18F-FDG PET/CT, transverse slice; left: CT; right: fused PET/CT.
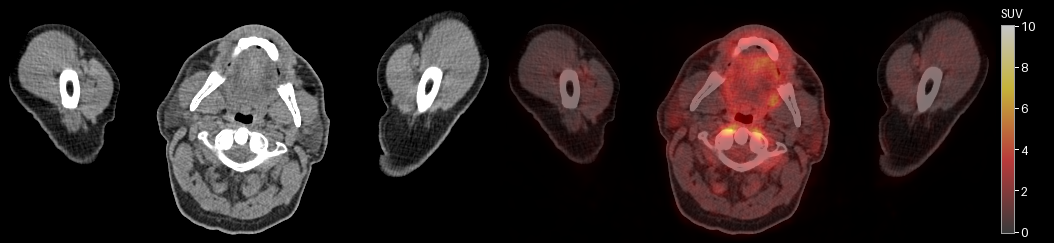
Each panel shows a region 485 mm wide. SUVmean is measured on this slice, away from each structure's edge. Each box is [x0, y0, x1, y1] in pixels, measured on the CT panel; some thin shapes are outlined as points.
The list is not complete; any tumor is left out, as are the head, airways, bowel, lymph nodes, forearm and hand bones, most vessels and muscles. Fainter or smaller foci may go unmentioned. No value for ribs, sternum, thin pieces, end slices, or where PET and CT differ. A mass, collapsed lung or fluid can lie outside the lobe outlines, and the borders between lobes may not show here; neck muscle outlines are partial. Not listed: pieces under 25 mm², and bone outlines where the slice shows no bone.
Level of the upper cervical spine.
Anatomy and uptake:
Left humerus: [417, 65, 442, 111]; mean SUV 0.5
Right humerus: [60, 67, 79, 108]; mean SUV 0.7
Cervical vertebrae (parts of two levels): [216, 131, 232, 148] and [234, 131, 247, 143] and [199, 132, 210, 147] and outline 253,132 266,138 267,152 275,151 276,143 284,144 286,151 267,156 243,171 234,170 220,159 219,152 237,164 255,160 259,154 251,148
Increased uptake at the level of the upper neck, near the midline, next to the spine covers [219, 69, 270, 143] (SUV up to 7.1 here). There is a focus of increased uptake at the level of the upper neck, left of the midline, in front of the spine (SUV up to 5.2 here), at [252, 87, 280, 119]. There is a focus of increased uptake at the level of the upper neck, over 4 cm in front of the spine (SUV up to 4.9 here), at [229, 47, 284, 84]. There is a focus of increased uptake at the level of the upper neck, over 4 cm in front of the spine, near the midline (SUV up to 3.7 here), at [242, 36, 255, 42]. Focal uptake at the level of the upper neck, over 4 cm in front of the spine, left of the midline, at [266, 41, 281, 52]: SUV up to 3.6 here. Uptake next to a vertebra can come from degenerative change or muscle, though infection, inflammation or a tumor can look alike.